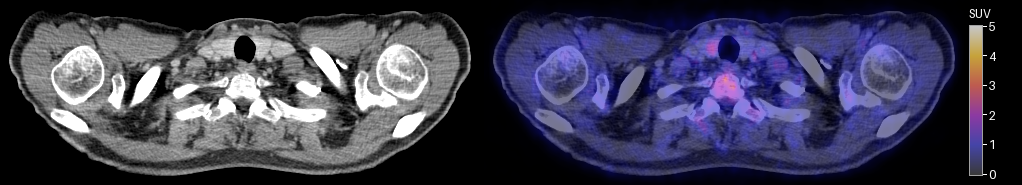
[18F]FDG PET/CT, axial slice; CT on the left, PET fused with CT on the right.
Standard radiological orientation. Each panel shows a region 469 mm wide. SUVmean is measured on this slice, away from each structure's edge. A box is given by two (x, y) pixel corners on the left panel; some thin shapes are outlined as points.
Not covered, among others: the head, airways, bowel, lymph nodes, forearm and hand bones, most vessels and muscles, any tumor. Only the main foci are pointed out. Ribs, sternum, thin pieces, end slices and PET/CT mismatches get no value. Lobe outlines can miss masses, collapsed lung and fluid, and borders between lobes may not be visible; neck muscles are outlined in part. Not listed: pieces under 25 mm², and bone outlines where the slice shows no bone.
Level of the thoracic inlet.
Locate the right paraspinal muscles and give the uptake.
At (203, 117)-(236, 144); mean SUV 0.9.
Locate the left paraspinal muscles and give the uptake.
At (248, 119)-(282, 147); mean SUV 0.7.
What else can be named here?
Right ribs: (174, 85)-(197, 98) and (177, 104)-(209, 118)
Right clavicle: (132, 66)-(159, 104); mean SUV 0.3
Right humerus: (51, 46)-(103, 104); mean SUV 0.7
Left clavicle: outline (311, 47) (319, 48) (328, 56) (332, 71) (338, 79) (338, 85) (312, 56); mean SUV 0.2
Left scapula: (356, 74)-(400, 110) and (394, 112)-(424, 137); mean SUV 0.8
Right lobe of the thyroid: (212, 34)-(238, 57); mean SUV 1.6
Vertebrae (parts of two levels): (226, 74)-(259, 96) and (205, 99)-(234, 121) and (249, 100)-(277, 121); mean SUV 1.9
Left lobe of the thyroid: (249, 34)-(270, 59); mean SUV 0.9
Left ribs: (297, 83)-(319, 94) and (269, 99)-(324, 121)
Left humerus: (376, 45)-(427, 100); mean SUV 0.5
Right scapula: (52, 109)-(86, 131) and (94, 77)-(124, 110); mean SUV 0.6